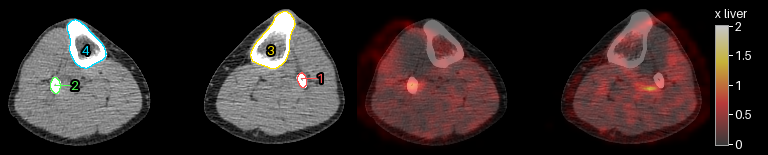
PET/CT with FDG, axial slice; CT on the left, PET fused with CT on the right.
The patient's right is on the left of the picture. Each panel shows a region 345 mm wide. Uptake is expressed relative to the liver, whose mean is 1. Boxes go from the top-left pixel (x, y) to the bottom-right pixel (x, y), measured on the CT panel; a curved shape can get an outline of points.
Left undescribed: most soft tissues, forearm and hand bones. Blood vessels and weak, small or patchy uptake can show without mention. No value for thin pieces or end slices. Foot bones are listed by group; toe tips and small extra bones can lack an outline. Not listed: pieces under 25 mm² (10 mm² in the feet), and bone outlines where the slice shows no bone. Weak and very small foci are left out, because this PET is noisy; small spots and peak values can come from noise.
The slice passes through the lower legs.
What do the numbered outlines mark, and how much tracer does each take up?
1: left fibula
2: right fibula
3: left tibia, about 0.3 x liver
4: right tibia, about 0.3 x liver
A focus of increased uptake lies in the left lower leg, next to the left fibula, at (284, 86) to (299, 91); up to 1.5 x liver. Blood vessels and other physiologic uptake can look like this, as can disease.